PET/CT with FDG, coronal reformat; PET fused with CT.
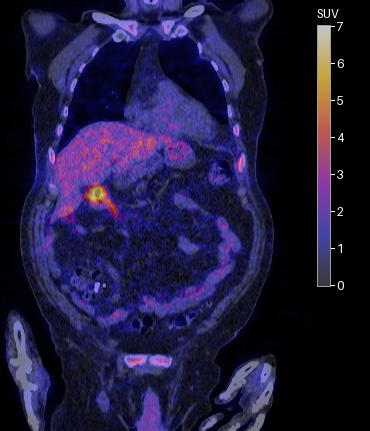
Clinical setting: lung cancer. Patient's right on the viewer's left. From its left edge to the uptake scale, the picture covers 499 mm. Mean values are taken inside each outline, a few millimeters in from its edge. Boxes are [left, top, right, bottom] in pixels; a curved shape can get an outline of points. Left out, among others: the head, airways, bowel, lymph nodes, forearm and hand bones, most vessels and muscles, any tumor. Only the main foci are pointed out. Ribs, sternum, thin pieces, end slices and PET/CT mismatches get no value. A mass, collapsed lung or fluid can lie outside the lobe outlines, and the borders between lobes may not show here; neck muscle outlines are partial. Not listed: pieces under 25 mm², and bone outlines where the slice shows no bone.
The plane lies in the front part of the trunk.
| Structure | Location | Uptake |
|---|---|---|
| liver | [52, 122, 173, 218] | SUVmean about 2.5 |
| right lower lobe | outline 75,129 76,132 73,136 69,139 67,143 62,146 61,149 59,149 63,138 63,133 67,133 68,131 74,131 | - |
| right middle lobe | [65, 90, 126, 132] | SUVmean about 0.6 |
| left upper lobe | [159, 39, 227, 123] | SUVmean about 0.5 |
| right upper lobe | [74, 43, 139, 91] | SUVmean about 0.6 |
| pancreas | [136, 180, 145, 192] and [148, 172, 151, 177] | - |
| stomach | [164, 141, 195, 168] and [120, 154, 162, 179] | SUVmean about 1.8 |
| myocardium | [175, 99, 211, 140] | SUVmean about 1.1 |
| right atrium | [122, 94, 142, 126] | SUVmean about 1.1 |
| left ventricle | [185, 107, 206, 134] | SUVmean about 1.3 |
| right ventricle | [143, 84, 184, 136] | SUVmean about 1.5 |
| pulmonary artery | [159, 82, 170, 85] | - |
| left pubic bone near the pubic tubercle | [150, 354, 170, 366] | SUVmean about 2.7 |
| right pubic bone near the pubic tubercle | [124, 354, 145, 366] | SUVmean about 2.8 |
| left clavicle | [185, 6, 203, 16] and [162, 21, 173, 33] | SUVmean about 1.2 |
| right clavicle | outline 93,13 103,13 116,21 135,22 135,35 119,27 117,23 100,23 94,20 | SUVmean about 1.5 |
| right ribs | [113, 30, 122, 42] and [93, 49, 96, 55] and [80, 64, 84, 72] and [71, 79, 76, 91] and [63, 107, 67, 117] and [57, 126, 61, 136] and [49, 148, 53, 162] | - |
| left ribs | [176, 26, 186, 36] and [197, 45, 200, 51] and [211, 62, 217, 70] and [222, 81, 227, 91] and [227, 107, 230, 117] and [233, 124, 238, 136] and [238, 156, 243, 170] | - |
There is also increased uptake at [106, 201, 115, 213] (peak SUV 4.9 in this picture), outside the named organs. Uptake is also increased at [85, 186, 105, 201] (peak SUV 6.9 in this picture).